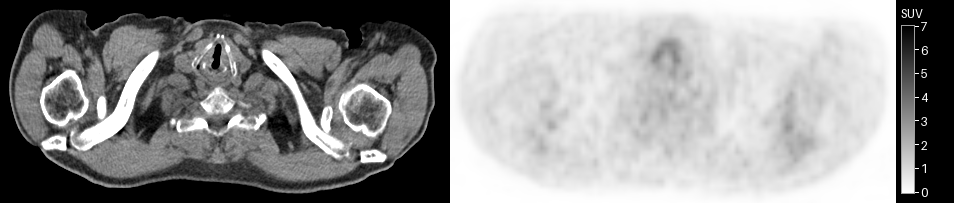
[18F]FDG PET/CT, axial slice; left: CT; right: PET, darker meaning more uptake.
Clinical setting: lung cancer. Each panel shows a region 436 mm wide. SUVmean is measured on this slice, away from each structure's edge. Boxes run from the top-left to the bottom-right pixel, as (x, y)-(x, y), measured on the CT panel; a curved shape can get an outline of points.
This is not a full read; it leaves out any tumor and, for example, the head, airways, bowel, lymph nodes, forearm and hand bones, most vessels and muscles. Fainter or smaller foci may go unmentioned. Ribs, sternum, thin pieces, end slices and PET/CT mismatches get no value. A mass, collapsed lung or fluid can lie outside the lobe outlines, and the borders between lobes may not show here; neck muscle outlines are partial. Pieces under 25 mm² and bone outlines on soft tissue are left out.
Level of the thoracic inlet.
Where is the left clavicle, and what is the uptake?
Outline (262, 51) (271, 53) (286, 67) (314, 122) (323, 132) (349, 144) (348, 156) (334, 156) (306, 134) (291, 89) (264, 60); mean SUV 1.1.
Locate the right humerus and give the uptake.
At (40, 70)-(88, 126); mean SUV 1.0.
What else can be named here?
Left humerus: (339, 84)-(390, 136); mean SUV 1.2
Left paraspinal muscles: (225, 129)-(253, 155); mean SUV 1.3
Right paraspinal muscles: (180, 130)-(210, 154); mean SUV 1.4
Right scapula: (43, 135)-(65, 150) and (97, 97)-(106, 121); mean SUV 0.8
Vertebrae (parts of two levels): (200, 89)-(234, 112) and (228, 115)-(259, 128) and (177, 118)-(207, 131); mean SUV 2.0
Left scapula: (361, 150)-(384, 162) and (320, 108)-(332, 133); mean SUV 1.0
Left rib: (256, 115)-(265, 123)
Right clavicle: outline (155, 51) (158, 51) (158, 58) (140, 83) (122, 126) (87, 148) (77, 147) (74, 136) (114, 112) (134, 70); mean SUV 1.1